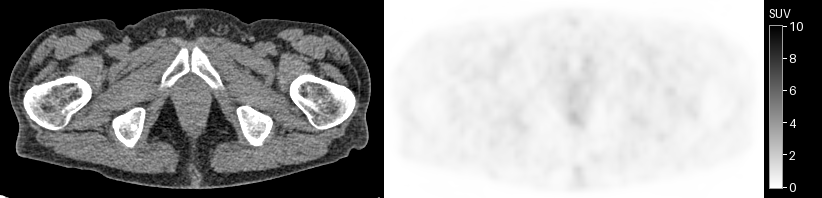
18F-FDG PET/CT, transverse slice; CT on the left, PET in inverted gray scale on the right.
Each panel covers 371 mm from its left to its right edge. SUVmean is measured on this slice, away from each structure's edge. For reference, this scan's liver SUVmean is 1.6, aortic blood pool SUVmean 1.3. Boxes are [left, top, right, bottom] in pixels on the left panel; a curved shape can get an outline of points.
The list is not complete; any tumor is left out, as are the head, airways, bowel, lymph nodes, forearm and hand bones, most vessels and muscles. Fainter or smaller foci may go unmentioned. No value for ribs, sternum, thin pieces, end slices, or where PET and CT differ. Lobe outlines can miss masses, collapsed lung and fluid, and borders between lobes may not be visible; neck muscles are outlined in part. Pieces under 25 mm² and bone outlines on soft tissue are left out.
The slice passes through the pelvis.
Left gluteus maximus [213, 135, 332, 172]: mean SUV 0.6. Right gluteus maximus, [42, 133, 175, 171], mean SUV 0.6. Left iliopsoas muscle [280, 55, 304, 75]: mean SUV 0.8. The right iliopsoas muscle is at [74, 55, 102, 75], mean SUV 0.8. Left ischium [236, 105, 272, 145]: mean SUV 0.9. Left pubis [191, 47, 222, 92]: mean SUV 1.3. Right ischium [113, 107, 144, 146]: mean SUV 1.0. Right pubis [160, 49, 189, 89]: mean SUV 1.2. Left femur, [290, 74, 354, 129], mean SUV 0.5. The right femur is at [24, 76, 91, 129], mean SUV 0.5.